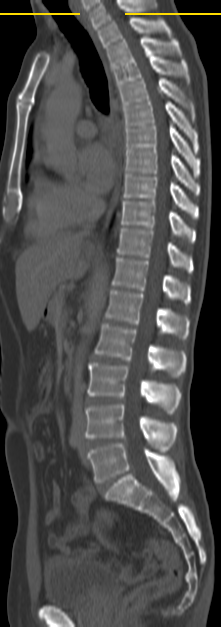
Sagittal CT along the spine; the yellow line, broken over the vertebra, marks the level of the next picture.
Level: T1.
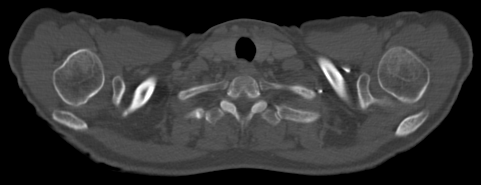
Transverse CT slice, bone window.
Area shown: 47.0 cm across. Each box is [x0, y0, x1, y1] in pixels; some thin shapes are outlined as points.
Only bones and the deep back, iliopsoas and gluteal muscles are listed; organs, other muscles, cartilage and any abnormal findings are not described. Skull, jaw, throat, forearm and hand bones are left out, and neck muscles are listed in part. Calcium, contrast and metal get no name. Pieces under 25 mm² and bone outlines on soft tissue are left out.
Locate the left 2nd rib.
At [276, 105, 318, 121].
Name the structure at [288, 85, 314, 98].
Left 1st rib.
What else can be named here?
Left clavicle: outline 319,56 325,57 330,62 334,74 345,86 348,101 337,93 318,62
Right deep back muscles: [206, 117, 235, 144]
Left deep back muscles: [249, 119, 283, 147]
Right scapula: [53, 109, 86, 130] and [111, 77, 124, 111]
Right 2nd rib: [186, 108, 208, 118]
Left scapula: [357, 74, 398, 111] and [396, 111, 427, 136]
Part of T2: [253, 101, 280, 124] and [206, 107, 223, 123]
T1 vertebra: [227, 76, 258, 96] and outline 223,101 227,105 234,105 241,119 250,112 252,107 258,107 260,110 252,114 243,129 236,117 221,106
Left humerus: [378, 47, 429, 103]
Right humerus: [53, 48, 104, 106]
Right clavicle: outline 153,75 156,78 155,83 147,100 137,109 121,115 119,112 129,105 136,89
Right 1st rib: [178, 83, 224, 100]